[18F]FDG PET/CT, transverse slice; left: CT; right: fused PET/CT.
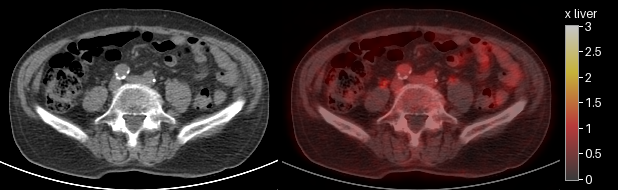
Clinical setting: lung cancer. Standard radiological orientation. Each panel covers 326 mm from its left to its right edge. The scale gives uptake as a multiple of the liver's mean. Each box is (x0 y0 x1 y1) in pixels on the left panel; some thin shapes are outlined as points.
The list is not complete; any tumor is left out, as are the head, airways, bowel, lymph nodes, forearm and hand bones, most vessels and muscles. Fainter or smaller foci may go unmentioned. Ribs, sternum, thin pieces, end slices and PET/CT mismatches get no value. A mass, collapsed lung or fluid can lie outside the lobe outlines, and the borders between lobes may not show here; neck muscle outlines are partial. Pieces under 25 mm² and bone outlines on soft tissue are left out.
Level of the iliac crests.
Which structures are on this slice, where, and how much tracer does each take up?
[{"structure": "left common iliac artery", "location": "(143 71 155 83)"}, {"structure": "right common iliac artery", "location": "(114 64 128 78)"}, {"structure": "left common iliac vein", "location": "(127 75 146 85)"}, {"structure": "right common iliac vein", "location": "(109 78 119 91)"}, {"structure": "left deep back muscles", "location": "(140 134 177 163)", "uptake": "mean uptake 0.3 times the liver's"}, {"structure": "right deep back muscles", "location": "(87 130 127 161)", "uptake": "mean uptake 0.4 times the liver's"}, {"structure": "left psoas", "location": "(165 81 189 111)", "uptake": "mean uptake 0.3 times the liver's"}, {"structure": "right psoas", "location": "(83 87 107 110)", "uptake": "mean uptake 0.4 times the liver's"}, {"structure": "left ilium", "location": "outline 239,100 243,101 240,109 227,121 195,134 184,142 179,140 178,136 183,128 208,119", "uptake": "mean uptake 0.4 times the liver's"}, {"structure": "right ilium", "location": "outline 36,107 71,124 87,137 82,140 58,130 41,117"}, {"structure": "vertebra", "location": "(95 85 174 144)", "uptake": "mean uptake 0.6 times the liver's"}]